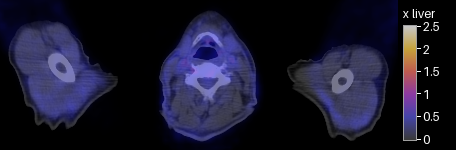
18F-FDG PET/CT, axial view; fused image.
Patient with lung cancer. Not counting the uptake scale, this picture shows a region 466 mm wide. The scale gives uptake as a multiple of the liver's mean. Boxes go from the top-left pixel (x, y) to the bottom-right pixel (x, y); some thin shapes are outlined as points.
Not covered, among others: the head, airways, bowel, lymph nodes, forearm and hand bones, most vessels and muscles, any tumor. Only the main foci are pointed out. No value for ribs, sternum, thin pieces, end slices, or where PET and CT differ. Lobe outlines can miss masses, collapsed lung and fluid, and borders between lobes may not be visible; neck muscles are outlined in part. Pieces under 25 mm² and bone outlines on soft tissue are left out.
The slice passes through the middle of the neck.
Structures:
Left humerus: (332, 70) to (352, 93); about 0.1 x liver
Right humerus: (49, 54) to (74, 81); about 0.3 x liver
Cervical vertebrae (parts of two levels): (185, 63) to (230, 98) and (204, 95) to (211, 100)